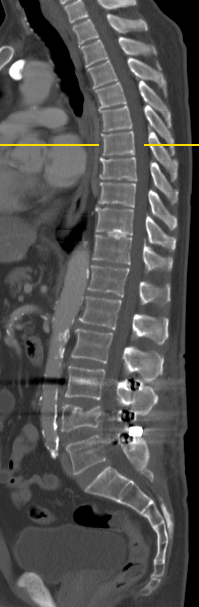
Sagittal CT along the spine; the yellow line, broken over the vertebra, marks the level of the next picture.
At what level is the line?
The line crosses the T7 vertebral body.
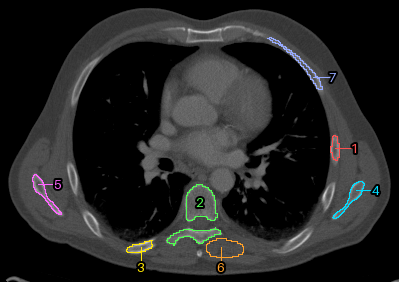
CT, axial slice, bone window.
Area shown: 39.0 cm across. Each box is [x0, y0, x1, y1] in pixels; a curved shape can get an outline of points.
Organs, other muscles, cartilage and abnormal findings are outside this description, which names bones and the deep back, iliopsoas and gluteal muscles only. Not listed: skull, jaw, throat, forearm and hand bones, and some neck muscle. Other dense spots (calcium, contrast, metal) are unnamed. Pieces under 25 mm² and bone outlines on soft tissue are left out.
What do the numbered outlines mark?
1: left rib 5
2: T7
3: right rib 7
4: left scapula
5: right scapula
6: left paraspinal muscles
7: left rib 4
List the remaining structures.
Part of T6: [196, 250, 202, 256]
Left rib 6: [323, 183, 334, 209]
Left rib 7: outline 310,226 312,227 311,234 299,246 286,252 273,251 285,247 292,238
Right rib 4: outline 101,55 86,76 85,82 78,92 77,99 72,103 73,89 82,70 86,68 87,64
Right rib 5: [67, 161, 77, 192]
Right rib 6: [82, 210, 100, 236]
Sternum: [185, 28, 224, 42]
Right paraspinal muscles: [159, 240, 194, 259]